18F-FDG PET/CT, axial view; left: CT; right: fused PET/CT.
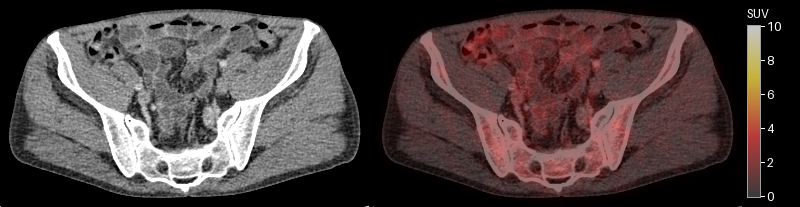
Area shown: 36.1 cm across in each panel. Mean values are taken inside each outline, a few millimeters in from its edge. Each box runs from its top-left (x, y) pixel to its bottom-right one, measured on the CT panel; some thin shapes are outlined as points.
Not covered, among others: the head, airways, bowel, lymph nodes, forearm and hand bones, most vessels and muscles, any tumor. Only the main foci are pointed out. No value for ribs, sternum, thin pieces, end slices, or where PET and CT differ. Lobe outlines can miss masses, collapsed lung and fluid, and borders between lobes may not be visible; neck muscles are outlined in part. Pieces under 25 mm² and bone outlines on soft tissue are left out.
Pelvic level.
Outlined structures:
- Left iliac artery: (220, 60) to (225, 66)
- Right iliac artery: (136, 83) to (142, 90)
- Left iliac vein: (216, 77) to (227, 93)
- Right iliac vein: (137, 91) to (148, 103)
- Left deep back muscles: (206, 181) to (213, 187)
- Left gluteus maximus: (236, 121) to (341, 183); SUVmean about 0.6
- Right gluteus maximus: outline (32, 129) (41, 129) (90, 152) (136, 187) (108, 182) (39, 156) (26, 143) (26, 135); SUVmean about 0.5
- Left gluteus medius: outline (325, 46) (333, 52) (338, 64) (338, 105) (332, 111) (294, 123) (267, 142) (260, 140) (260, 129) (268, 115) (277, 104) (305, 85); SUVmean about 0.8
- Right gluteus medius: (25, 64) to (105, 147); SUVmean about 0.7
- Left gluteus minimus: outline (314, 43) (316, 57) (307, 80) (298, 91) (290, 96) (283, 96) (288, 87) (296, 83) (305, 73) (309, 49)
- Right gluteus minimus: outline (46, 49) (53, 55) (59, 79) (87, 106) (87, 110) (65, 99) (49, 82) (43, 60); SUVmean about 0.6
- Left iliopsoas: (223, 29) to (302, 97); SUVmean about 0.8
- Right iliopsoas: (69, 46) to (136, 108); SUVmean about 0.8
- Left ilium: outline (305, 21) (316, 24) (319, 31) (308, 43) (304, 70) (262, 107) (247, 162) (239, 170) (234, 163) (228, 136) (229, 127) (239, 117) (237, 103) (261, 95) (282, 79) (302, 43); SUVmean about 1.7
- Right ilium: outline (54, 32) (58, 32) (59, 42) (78, 82) (97, 100) (124, 115) (125, 128) (135, 144) (135, 171) (130, 176) (120, 170) (112, 156) (99, 111) (60, 79) (59, 58) (48, 42) (49, 35); SUVmean about 1.7
- Sacrum: outline (232, 106) (238, 109) (235, 120) (227, 129) (233, 165) (224, 174) (205, 177) (185, 191) (164, 180) (146, 179) (136, 170) (139, 158) (134, 138) (126, 125) (128, 118) (145, 124) (148, 140) (154, 148) (168, 154) (181, 154) (186, 149) (202, 149) (215, 140) (219, 134) (217, 121); SUVmean about 1.7